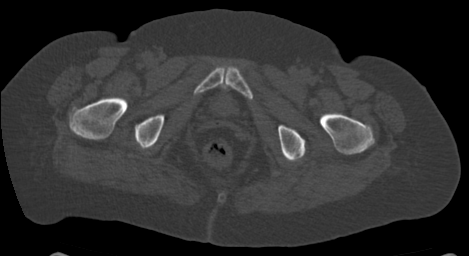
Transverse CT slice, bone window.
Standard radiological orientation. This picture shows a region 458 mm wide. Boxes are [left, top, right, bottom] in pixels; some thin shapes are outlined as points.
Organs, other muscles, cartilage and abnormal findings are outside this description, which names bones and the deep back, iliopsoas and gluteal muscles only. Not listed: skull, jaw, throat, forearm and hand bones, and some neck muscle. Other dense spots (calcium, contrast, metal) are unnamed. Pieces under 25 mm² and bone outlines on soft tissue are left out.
Pelvic level.
Left ischium at [278, 125, 305, 161]. Left pubic bone at [226, 66, 253, 99]. Right ischium: [135, 114, 163, 148]. The right pubic bone is at [194, 66, 223, 94]. The coccyx or lowest sacrum is at [218, 192, 225, 201]. Left femur: [319, 113, 373, 154]. Right femur at [69, 97, 127, 139]. Left gluteus maximus: [237, 154, 385, 211]. Right gluteus maximus: [58, 143, 196, 202]. Left iliopsoas: [320, 89, 342, 110]. Right iliopsoas: [107, 71, 136, 93].